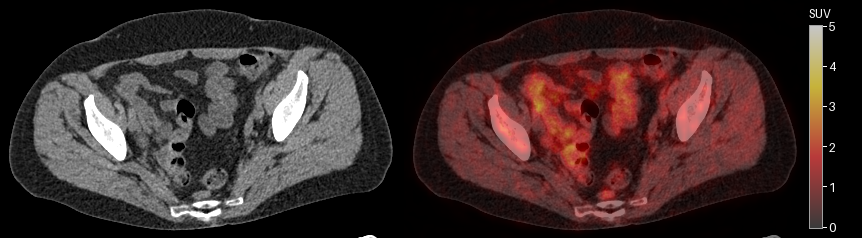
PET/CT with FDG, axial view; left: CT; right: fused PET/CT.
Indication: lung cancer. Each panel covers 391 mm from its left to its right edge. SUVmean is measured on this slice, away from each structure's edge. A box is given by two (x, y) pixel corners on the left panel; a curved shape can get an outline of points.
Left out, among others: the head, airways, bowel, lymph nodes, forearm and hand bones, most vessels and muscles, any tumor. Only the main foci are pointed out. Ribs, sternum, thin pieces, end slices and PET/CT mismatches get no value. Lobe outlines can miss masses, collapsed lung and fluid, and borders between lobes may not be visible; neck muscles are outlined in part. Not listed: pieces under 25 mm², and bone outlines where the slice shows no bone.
Pelvic level.
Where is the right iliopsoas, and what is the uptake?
Outline (78, 79) (93, 83) (123, 109) (123, 125) (115, 124) (101, 112) (92, 96) (77, 87) (75, 82); SUVmean about 0.8.
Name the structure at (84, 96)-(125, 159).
Right ilium, SUVmean about 1.6.
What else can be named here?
Right gluteus minimus: outline (67, 93) (76, 97) (83, 124) (107, 153) (87, 145) (69, 125) (63, 112) (63, 99); SUVmean about 0.7
Left gluteus maximus: outline (351, 134) (356, 136) (357, 150) (350, 161) (298, 179) (260, 204) (249, 202) (254, 186) (289, 154) (344, 139); SUVmean about 0.8
Left external iliac vein: (252, 103)-(262, 119)
Right gluteus medius: outline (47, 96) (56, 100) (60, 122) (66, 132) (110, 167) (88, 159) (54, 158) (41, 152) (35, 125) (38, 103); SUVmean about 0.8
Right gluteus maximus: outline (44, 159) (73, 160) (128, 177) (162, 200) (168, 213) (157, 215) (142, 205) (67, 181) (55, 175); SUVmean about 0.7
Left gluteus minimus: (298, 66)-(325, 128); SUVmean about 0.9
Right external iliac artery: (128, 106)-(134, 116)
Left gluteus medius: (291, 63)-(357, 147); SUVmean about 1.0
Right external iliac vein: (128, 116)-(139, 132)
Left ilium: (272, 71)-(307, 141); SUVmean about 1.4
Left external iliac artery: (255, 89)-(260, 104)
Left iliopsoas: outline (301, 49) (310, 54) (308, 61) (297, 69) (293, 85) (284, 98) (274, 107) (266, 107) (261, 101) (263, 89); SUVmean about 1.0
Sacrum: (171, 200)-(219, 219) and (226, 197)-(242, 204); SUVmean about 0.7